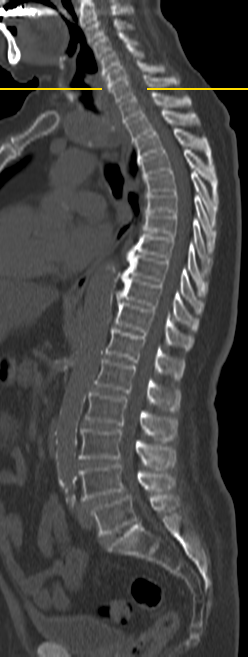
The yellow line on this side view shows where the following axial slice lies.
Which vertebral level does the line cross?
The line runs through the body of C7.
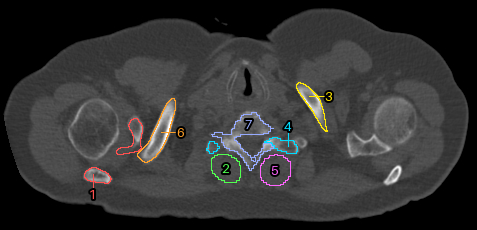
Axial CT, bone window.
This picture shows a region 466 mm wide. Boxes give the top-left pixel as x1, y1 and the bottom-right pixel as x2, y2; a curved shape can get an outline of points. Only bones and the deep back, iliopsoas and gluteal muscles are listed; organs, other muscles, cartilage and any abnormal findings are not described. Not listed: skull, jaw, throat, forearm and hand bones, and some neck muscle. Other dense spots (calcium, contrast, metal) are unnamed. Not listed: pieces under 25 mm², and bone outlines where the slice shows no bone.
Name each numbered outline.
1: right scapula
2: right deep back muscles (part)
3: left clavicle
4: T1 vertebra
5: left deep back muscles (part)
6: right clavicle
7: C7 vertebra
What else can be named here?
Left humerus: x1=373 y1=97 x2=416 y2=147
Right humerus: x1=68 y1=99 x2=119 y2=160
Left scapula: x1=346 y1=131 x2=394 y2=157 and x1=384 y1=165 x2=402 y2=185
Left rib: x1=296 y1=138 x2=306 y2=146